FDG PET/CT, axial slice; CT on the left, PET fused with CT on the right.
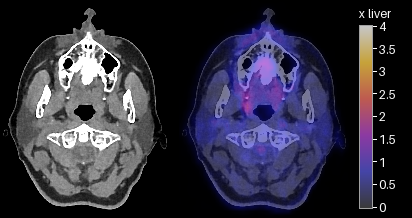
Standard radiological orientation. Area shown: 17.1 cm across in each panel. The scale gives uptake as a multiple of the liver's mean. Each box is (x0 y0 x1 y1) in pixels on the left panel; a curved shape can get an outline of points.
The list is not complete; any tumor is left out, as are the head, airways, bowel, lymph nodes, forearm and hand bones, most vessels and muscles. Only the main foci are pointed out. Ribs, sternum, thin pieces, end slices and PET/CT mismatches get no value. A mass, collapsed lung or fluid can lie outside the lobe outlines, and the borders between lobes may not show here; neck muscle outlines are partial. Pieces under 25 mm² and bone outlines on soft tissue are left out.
Level of the upper cervical spine.
The cervical vertebrae (parts of two levels) are at (61 130 75 148) and (90 130 105 148) and (78 130 88 143) and (47 133 56 140) and (109 133 120 141).
A focus of increased uptake lies at the level of the upper neck, right of the midline, in front of the spine, at (63 92 71 112); up to 1.8 x liver.